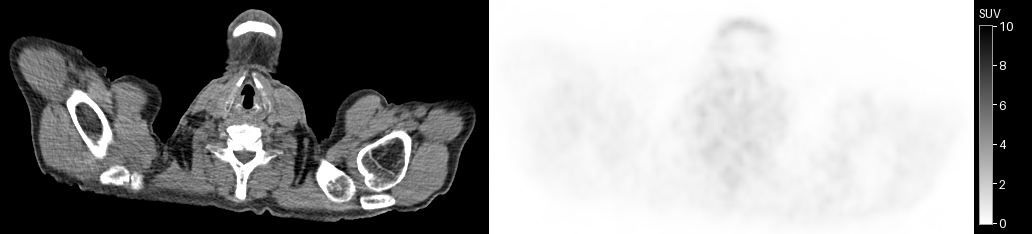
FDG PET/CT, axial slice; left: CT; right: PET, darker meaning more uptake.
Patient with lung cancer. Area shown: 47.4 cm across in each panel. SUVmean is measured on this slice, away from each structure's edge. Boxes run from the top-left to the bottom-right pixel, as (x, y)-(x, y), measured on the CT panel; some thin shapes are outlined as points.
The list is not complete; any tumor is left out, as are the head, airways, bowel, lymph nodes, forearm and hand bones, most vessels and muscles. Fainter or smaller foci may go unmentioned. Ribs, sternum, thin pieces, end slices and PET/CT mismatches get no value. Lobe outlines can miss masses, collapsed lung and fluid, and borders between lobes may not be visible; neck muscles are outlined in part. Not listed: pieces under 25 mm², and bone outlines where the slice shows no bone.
Level of the lower cervical spine.
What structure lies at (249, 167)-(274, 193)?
Left deep back muscles (part), SUVmean 0.7.
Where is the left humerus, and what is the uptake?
At (357, 131)-(411, 191); SUVmean 0.3.
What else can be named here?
Cervical vertebrae (parts of two levels): (228, 125)-(260, 144) and outline (229, 140) (239, 145) (240, 149) (231, 152) (243, 165) (257, 155) (256, 150) (248, 147) (258, 140) (262, 143) (261, 150) (280, 151) (248, 173) (243, 198) (238, 198) (235, 192) (237, 171) (230, 162) (206, 147) (228, 148); SUVmean 1.2
Right clavicle: (132, 176)-(139, 186)
Left clavicle: (318, 162)-(355, 201); SUVmean 0.5
Right deep back muscles (part): (204, 160)-(233, 189); SUVmean 0.7
Left scapula: (361, 192)-(393, 208); SUVmean 0.3
Right humerus: (66, 89)-(110, 156); SUVmean 0.6
Right thyroid lobe: (218, 100)-(227, 116)
Right scapula: (101, 165)-(128, 183); SUVmean 0.3